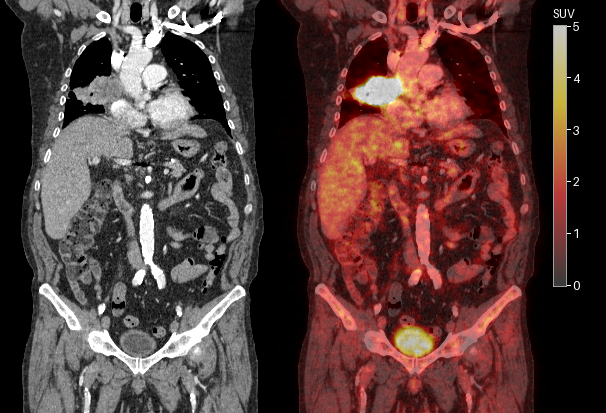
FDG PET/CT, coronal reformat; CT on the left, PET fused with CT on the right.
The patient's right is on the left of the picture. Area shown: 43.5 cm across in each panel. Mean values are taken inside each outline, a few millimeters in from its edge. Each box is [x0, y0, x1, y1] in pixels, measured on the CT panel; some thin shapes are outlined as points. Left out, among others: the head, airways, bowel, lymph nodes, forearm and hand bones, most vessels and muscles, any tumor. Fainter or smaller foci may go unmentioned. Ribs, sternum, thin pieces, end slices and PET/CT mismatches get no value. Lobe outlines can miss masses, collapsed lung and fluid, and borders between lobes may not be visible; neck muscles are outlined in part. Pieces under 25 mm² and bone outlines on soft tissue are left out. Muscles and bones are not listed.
The plane lies in the middle of the trunk.
[{"structure": "bladder", "location": "[120, 330, 155, 355]", "uptake": "peak above the display maximum of SUV 5"}, {"structure": "liver", "location": "[40, 116, 132, 238] and [162, 126, 201, 139]", "uptake": "mean SUV 2.1"}, {"structure": "lower lobe of the left lung", "location": "outline 215,116 224,117 229,127 230,135 220,121 209,117"}, {"structure": "middle lobe of the right lung", "location": "[63, 92, 103, 125]", "uptake": "mean SUV 0.7"}, {"structure": "upper lobe of the left lung", "location": "[160, 32, 224, 117]", "uptake": "mean SUV 0.6"}, {"structure": "upper lobe of the right lung", "location": "[70, 36, 109, 91]", "uptake": "mean SUV 0.6"}, {"structure": "pancreas", "location": "[165, 159, 184, 177]", "uptake": "mean SUV 1.9"}, {"structure": "stomach with its contents", "location": "[171, 139, 199, 156]", "uptake": "mean SUV 1.6"}, {"structure": "left lobe of the thyroid", "location": "[142, 0, 148, 20]"}, {"structure": "right lobe of the thyroid", "location": "[121, 0, 128, 22]", "uptake": "mean SUV 2.3"}, {"structure": "heart muscle", "location": "outline 168,87 181,91 189,100 192,110 183,125 175,129 164,130 152,125 151,120 157,124 172,124 184,111 182,103 175,96 159,97 160,92", "uptake": "mean SUV 1.3"}, {"structure": "left atrium", "location": "[146, 99, 158, 116]"}, {"structure": "right atrium", "location": "[109, 96, 142, 126]", "uptake": "mean SUV 2.0"}, {"structure": "left ventricle", "location": "[152, 96, 183, 123]", "uptake": "mean SUV 2.0"}, {"structure": "aorta", "location": "[120, 47, 151, 104] and [140, 203, 153, 258]", "uptake": "mean SUV 1.8"}, {"structure": "left iliac artery", "location": "[148, 261, 165, 288] and [176, 306, 181, 315]", "uptake": "mean SUV 1.7"}, {"structure": "right iliac artery", "location": "[132, 270, 144, 285]", "uptake": "mean SUV 1.8"}, {"structure": "right external iliac artery", "location": "[98, 304, 104, 313]"}, {"structure": "left external iliac vein", "location": "[171, 319, 177, 331]"}, {"structure": "right external iliac vein", "location": "[101, 315, 109, 328]"}, {"structure": "right common iliac vein", "location": "[132, 264, 138, 268]"}, {"structure": "IVC", "location": "[125, 216, 140, 261] and [110, 119, 130, 136]", "uptake": "mean SUV 1.7"}, {"structure": "portal or splenic vein", "location": "[115, 158, 130, 164] and [91, 157, 98, 164] and [163, 169, 168, 173]"}, {"structure": "pulmonary artery", "location": "[141, 64, 163, 86]", "uptake": "mean SUV 1.8"}]
Increased uptake in the chest, right of the midline, next to the upper lobe of the right lung and the middle lobe of the right lung covers [77, 76, 127, 106] (peak above the display maximum of SUV 5).